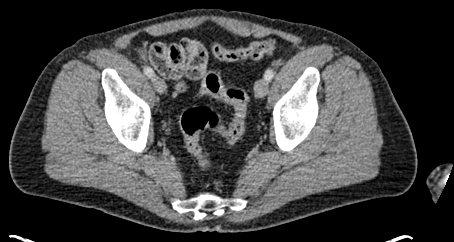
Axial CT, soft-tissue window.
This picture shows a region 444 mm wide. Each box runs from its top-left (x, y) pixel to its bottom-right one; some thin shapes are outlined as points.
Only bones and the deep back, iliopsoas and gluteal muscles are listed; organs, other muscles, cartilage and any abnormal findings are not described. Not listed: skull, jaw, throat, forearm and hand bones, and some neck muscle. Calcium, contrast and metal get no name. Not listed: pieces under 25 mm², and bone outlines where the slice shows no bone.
The slice passes through the pelvis.
On this slice:
Left ilium and acetabulum: (273, 68) to (318, 150)
Right ilium and acetabulum: (102, 68) to (149, 152)
Sacrum: (173, 194) to (246, 219)
Left gluteus maximus: outline (376, 140) (378, 159) (370, 175) (304, 193) (261, 215) (253, 215) (248, 210) (257, 197) (293, 168) (320, 162)
Right gluteus maximus: outline (50, 145) (62, 146) (146, 177) (163, 194) (172, 213) (162, 216) (126, 196) (54, 175) (48, 164)
Left gluteus medius: (305, 69) to (376, 156)
Right gluteus medius: (47, 74) to (93, 152)
Left gluteus minimus: (310, 68) to (338, 142)
Right gluteus minimus: (79, 69) to (116, 142)
Left iliopsoas: outline (313, 46) (323, 61) (305, 67) (290, 87) (271, 101) (268, 91) (280, 68) (299, 51)
Right iliopsoas: (97, 53) to (152, 101)